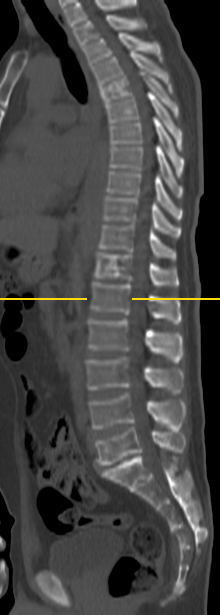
Sagittal CT along the spine; the yellow line, broken over the vertebra, marks the level of the next picture.
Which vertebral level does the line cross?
Level: L1.
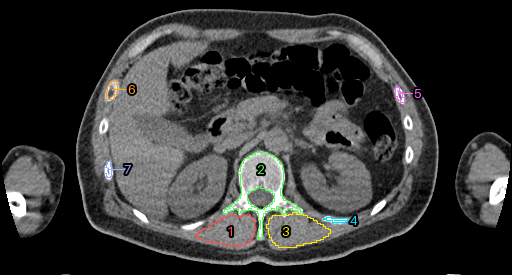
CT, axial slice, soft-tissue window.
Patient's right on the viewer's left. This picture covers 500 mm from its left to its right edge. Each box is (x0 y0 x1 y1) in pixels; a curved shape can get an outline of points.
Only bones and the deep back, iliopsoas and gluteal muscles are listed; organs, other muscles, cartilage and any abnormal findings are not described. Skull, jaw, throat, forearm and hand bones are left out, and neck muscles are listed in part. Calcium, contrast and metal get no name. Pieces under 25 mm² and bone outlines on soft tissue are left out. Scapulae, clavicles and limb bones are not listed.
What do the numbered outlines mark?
1: right deep back muscles
2: L1 vertebra
3: left deep back muscles
4: left 12th rib
5: left 8th rib
6: right 8th rib
7: right 10th rib
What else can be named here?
Left 9th rib: (405 117 411 128)
Left 10th rib: (406 147 411 162)
Left 11th rib: (372 200 385 214)
Right 9th rib: (100 118 106 133)
Right 11th rib: (134 209 146 220)
Right 12th rib: (181 221 200 228)
Left psoas: (289 178 294 194)